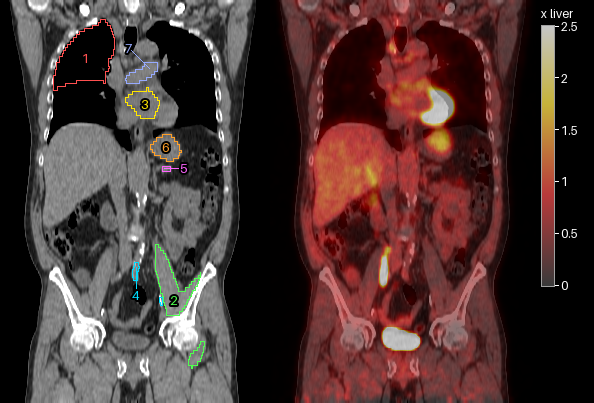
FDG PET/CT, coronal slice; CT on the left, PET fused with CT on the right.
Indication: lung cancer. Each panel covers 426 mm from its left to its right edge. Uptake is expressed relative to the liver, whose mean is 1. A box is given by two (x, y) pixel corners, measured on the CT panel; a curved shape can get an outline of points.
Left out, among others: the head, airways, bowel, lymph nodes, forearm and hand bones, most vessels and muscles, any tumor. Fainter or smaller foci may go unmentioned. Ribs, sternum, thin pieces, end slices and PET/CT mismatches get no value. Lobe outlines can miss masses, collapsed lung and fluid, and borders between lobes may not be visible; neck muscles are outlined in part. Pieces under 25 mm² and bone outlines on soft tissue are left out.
The plane lies in the middle of the trunk.
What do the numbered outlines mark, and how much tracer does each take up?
1: right upper lobe, mean uptake 0.2 times the liver's
2: left iliopsoas, mean uptake 0.4 times the liver's
3: left atrium, mean uptake 0.8 times the liver's
4: left iliac or femoral artery
5: pancreas
6: stomach, mean uptake 1.1 times the liver's
7: pulmonary artery, mean uptake 0.7 times the liver's
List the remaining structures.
Left adrenal gland: (152, 169)-(157, 190)
Urinary bladder: (113, 331)-(148, 349); peak over 2.5 x liver, where the scale ends
Liver: (43, 122)-(116, 227); here 1.0 times the whole liver's mean
Left lower lobe: (175, 106)-(216, 130) and (153, 128)-(164, 136); mean uptake 0.2 times the liver's
Right lower lobe: (48, 103)-(115, 140) and (116, 131)-(129, 149); mean uptake 0.3 times the liver's
Right middle lobe: (53, 81)-(114, 108); mean uptake 0.2 times the liver's
Left upper lobe: (147, 22)-(214, 111); mean uptake 0.3 times the liver's
Myocardium: (153, 100)-(179, 127); peak over 2.5 x liver, where the scale ends
Right atrium: (117, 106)-(134, 121); mean uptake 0.6 times the liver's
Left ventricle: (155, 103)-(170, 118)
Aorta: (130, 144)-(148, 202) and (137, 41)-(157, 55); mean uptake 0.7 times the liver's
Right iliac artery: (115, 269)-(124, 280) and (101, 309)-(105, 315)
Left iliac vein: (159, 309)-(165, 321)
Right iliac vein: (100, 316)-(105, 321)
Right common iliac vein: (121, 266)-(125, 268)
Inferior vena cava: (108, 144)-(126, 230) and (119, 234)-(131, 258) and (118, 119)-(132, 127); mean uptake 0.7 times the liver's
Left gluteus medius: (209, 281)-(221, 321); mean uptake 0.3 times the liver's
Right gluteus medius: (43, 294)-(54, 324)
Left gluteus minimus: (199, 287)-(212, 327); mean uptake 0.3 times the liver's
Right gluteus minimus: (53, 284)-(65, 324); mean uptake 0.5 times the liver's
Right iliopsoas: outline (107, 250) (110, 250) (112, 265) (105, 293) (98, 309) (97, 318) (86, 318) (76, 305) (68, 284) (72, 284) (78, 294) (87, 294) (94, 280) (100, 259) and (62, 347)-(77, 371); mean uptake 0.6 times the liver's
Left ilium and acetabulum: outline (208, 262) (213, 266) (214, 274) (201, 287) (195, 306) (194, 324) (182, 324) (176, 333) (174, 330) (170, 334) (169, 346) (166, 346) (160, 340) (159, 331) (161, 325) (171, 316) (181, 316) (182, 312) (185, 311); mean uptake 0.4 times the liver's
Left pubic bone: (139, 359)-(148, 374)
Right ilium and acetabulum: outline (55, 266) (61, 272) (61, 277) (68, 287) (70, 296) (80, 315) (84, 319) (95, 319) (104, 328) (105, 336) (101, 346) (95, 346) (95, 341) (92, 340) (88, 333) (74, 330) (61, 287) (49, 277); mean uptake 0.5 times the liver's
Right pubic bone: (117, 359)-(126, 377)
Left clavicle: (175, 3)-(183, 15)
Right clavicle: (81, 6)-(88, 15)
Left femur: (173, 325)-(197, 349); mean uptake 0.2 times the liver's
Right femur: (70, 328)-(93, 349); mean uptake 0.3 times the liver's
Left humerus: (225, 0)-(232, 2)
Right humerus: (29, 0)-(47, 11); mean uptake 0.2 times the liver's
Vertebrae (parts of three levels): (124, 0)-(138, 8) and (130, 9)-(134, 11) and (132, 234)-(135, 240)
Right ribs: (87, 19)-(96, 27) and (69, 31)-(77, 36) and (58, 44)-(63, 52) and (51, 59)-(55, 68) and (48, 78)-(52, 86) and (48, 94)-(52, 102) and (48, 109)-(52, 121) and (44, 128)-(48, 140) and (39, 156)-(42, 165)
Left ribs: (170, 22)-(181, 27) and (189, 31)-(198, 36) and (205, 41)-(212, 49) and (212, 53)-(217, 61) and (214, 72)-(219, 80) and (215, 91)-(220, 102) and (216, 109)-(221, 121) and (219, 131)-(223, 140) and (223, 156)-(227, 165)
There is also increased uptake at (110, 256)-(117, 286) (peak over 2.5 x liver, where the scale ends).